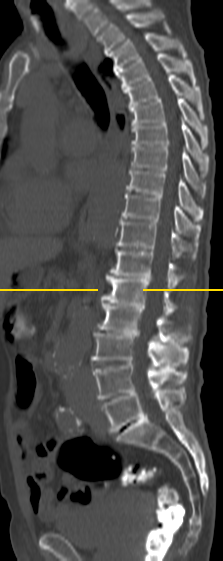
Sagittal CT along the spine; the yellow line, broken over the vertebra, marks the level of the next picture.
Level: L1.
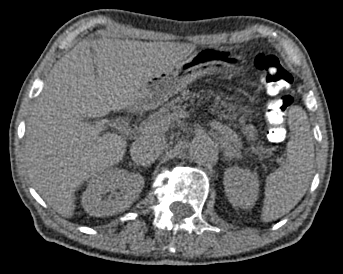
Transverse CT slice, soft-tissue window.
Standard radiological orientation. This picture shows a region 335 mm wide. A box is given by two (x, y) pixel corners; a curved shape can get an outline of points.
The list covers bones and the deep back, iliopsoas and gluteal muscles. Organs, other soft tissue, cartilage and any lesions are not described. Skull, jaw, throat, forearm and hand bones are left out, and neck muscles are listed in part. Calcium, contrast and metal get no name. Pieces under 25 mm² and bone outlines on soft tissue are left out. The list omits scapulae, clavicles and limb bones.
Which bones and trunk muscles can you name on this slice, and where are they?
Part of T12 at (161, 220)-(171, 228) and (181, 224)-(189, 229). The L1 vertebra is at (153, 167)-(218, 234). Left 8th rib: (307, 100)-(315, 109). The left 9th rib is at (313, 126)-(320, 139). Left 10th rib at (312, 173)-(318, 189). Left 11th rib: (273, 220)-(286, 228). Right 8th rib: (30, 80)-(41, 95). Right 9th rib: (18, 121)-(23, 135). Right 10th rib: (30, 187)-(44, 206). Right 11th rib: (78, 227)-(95, 232). Right 12th rib at (121, 213)-(135, 220). Left deep back muscles at (179, 232)-(255, 256). Right deep back muscles: (99, 221)-(166, 251).